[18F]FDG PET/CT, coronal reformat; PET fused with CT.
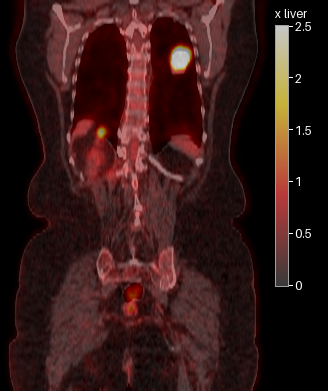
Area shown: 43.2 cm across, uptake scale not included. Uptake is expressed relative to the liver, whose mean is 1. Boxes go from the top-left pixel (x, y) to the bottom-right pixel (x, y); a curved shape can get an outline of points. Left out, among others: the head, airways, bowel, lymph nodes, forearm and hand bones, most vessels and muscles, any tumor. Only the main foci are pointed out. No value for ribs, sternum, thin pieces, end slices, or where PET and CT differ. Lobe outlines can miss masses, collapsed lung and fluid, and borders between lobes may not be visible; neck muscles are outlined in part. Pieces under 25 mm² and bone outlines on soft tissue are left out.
The plane lies in the back part of the trunk.
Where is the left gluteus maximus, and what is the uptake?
At (173, 266) to (219, 390); mean uptake 0.2 times the liver's.
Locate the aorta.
At (179, 63) to (186, 71).
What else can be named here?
Right kidney: (89, 153) to (98, 174)
Left ribs: (160, 13) to (173, 15) and (148, 25) to (150, 30) and (186, 25) to (191, 30) and (191, 34) to (195, 43) and (146, 41) to (150, 49) and (194, 47) to (197, 55) and (196, 63) to (199, 74) and (198, 84) to (201, 96) and (201, 106) to (204, 118) and (203, 131) to (206, 140) and (146, 131) to (148, 140) and (196, 156) to (202, 165) and outline (149, 156) (153, 156) (153, 159) (159, 163) (161, 168) (166, 169) (170, 175) (180, 175) (180, 180) (174, 180) (173, 177) (168, 177) (167, 174) (163, 174) (163, 172) (160, 171) (156, 165) (153, 165) (153, 163) (150, 162)
Left lower lobe: (149, 44) to (201, 152); mean uptake 0.3 times the liver's
Right lower lobe: (75, 41) to (127, 146); mean uptake 0.3 times the liver's
Liver: (74, 122) to (90, 137)
Right deep back muscles: (97, 188) to (132, 262) and (114, 6) to (131, 27); mean uptake 0.2 times the liver's
Left upper lobe: (151, 19) to (191, 49); mean uptake 0.3 times the liver's
Right ilium: (97, 250) to (111, 277); mean uptake 0.5 times the liver's
Left gluteus medius: (179, 260) to (180, 265)
Right scapula: outline (53, 6) (60, 6) (67, 25) (79, 25) (77, 30) (69, 31) (63, 69) (66, 80) (63, 80) (62, 72) (67, 31) (54, 12)
Right upper lobe: (84, 25) to (121, 55); mean uptake 0.3 times the liver's
Left scapula: outline (217, 0) (223, 0) (223, 2) (218, 3) (212, 21) (208, 22) (211, 46) (210, 65) (206, 77) (205, 72) (209, 65) (209, 41) (206, 25) (200, 19) (205, 13) (209, 15) (209, 9) (215, 5)
Vertebrae (parts of 15 levels): (130, 0) to (137, 2) and (132, 9) to (136, 21) and (116, 19) to (120, 24) and (127, 19) to (144, 30) and (140, 28) to (146, 37) and (126, 31) to (132, 37) and (130, 44) to (147, 58) and (129, 59) to (145, 71) and (128, 72) to (145, 83) and (127, 84) to (145, 99) and (126, 100) to (146, 115) and (123, 113) to (145, 127) and (121, 128) to (143, 143) and (135, 144) to (146, 171) and (121, 147) to (126, 159) and (117, 163) to (126, 174) and (143, 166) to (146, 171) and (132, 175) to (137, 190) and (134, 194) to (140, 209) and (135, 213) to (139, 224); mean uptake 0.6 times the liver's
Right ribs: (96, 19) to (112, 24) and (82, 31) to (87, 40) and (127, 41) to (129, 49) and (78, 47) to (82, 52) and (127, 53) to (129, 58) and (75, 59) to (79, 65) and (72, 75) to (76, 83) and (72, 91) to (74, 102) and (71, 109) to (73, 121) and (119, 128) to (120, 134) and (67, 131) to (69, 143) and (70, 156) to (73, 165) and (80, 172) to (82, 180)
Sacrum: outline (132, 250) (134, 259) (138, 263) (143, 263) (144, 266) (154, 263) (157, 271) (163, 275) (161, 287) (156, 287) (147, 271) (139, 272) (140, 281) (126, 281) (125, 277) (121, 277) (122, 272) (119, 271) (118, 281) (107, 281) (106, 284) (103, 284) (104, 272) (107, 272) (108, 269) (117, 269) (121, 263) (128, 263) (132, 259); mean uptake 0.5 times the liver's
Left deep back muscles: (137, 169) to (174, 259) and (138, 3) to (153, 21); mean uptake 0.3 times the liver's
Right gluteus maximus: (48, 250) to (100, 381); mean uptake 0.2 times the liver's
Left ilium: (159, 247) to (175, 290); mean uptake 0.5 times the liver's
Spleen: (171, 135) to (197, 159); mean uptake 0.6 times the liver's
There is a focus of increased uptake in the left lung field, in or next to the left lower lobe (peak above 2.5 times the liver's mean, the top of the scale), at (170, 47) to (191, 71). A focus of increased uptake lies in the chest, right of the midline, next to the right lower lobe, at (99, 128) to (105, 137); peak uptake 2.4 times the liver's mean.